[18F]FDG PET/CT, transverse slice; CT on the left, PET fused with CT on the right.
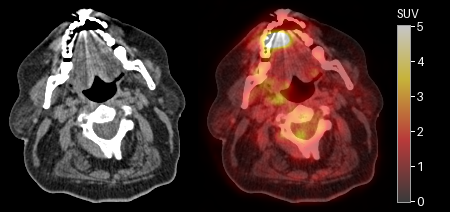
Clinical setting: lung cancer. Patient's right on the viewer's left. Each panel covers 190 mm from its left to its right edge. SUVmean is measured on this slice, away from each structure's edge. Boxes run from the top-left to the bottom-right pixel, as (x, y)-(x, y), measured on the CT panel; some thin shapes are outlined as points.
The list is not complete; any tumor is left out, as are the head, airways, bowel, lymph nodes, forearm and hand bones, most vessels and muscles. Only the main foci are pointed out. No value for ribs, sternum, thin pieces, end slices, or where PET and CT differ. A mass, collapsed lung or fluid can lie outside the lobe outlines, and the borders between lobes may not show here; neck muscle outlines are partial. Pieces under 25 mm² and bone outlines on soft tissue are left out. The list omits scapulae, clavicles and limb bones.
Level of the upper cervical spine.
[{"structure": "cervical vertebra", "location": "outline (102, 104) (113, 107) (114, 116) (90, 124) (98, 138) (111, 140) (122, 120) (133, 123) (119, 141) (121, 159) (114, 154) (106, 157) (102, 147) (83, 134) (79, 123) (80, 114) (90, 114) and (123, 106)-(131, 114)", "uptake": "SUVmean 2.6"}]
A focus of increased uptake lies at the level of the upper neck, over 4 cm in front of the spine, at (65, 31)-(92, 53); peak above SUV 5, the top of the scale.